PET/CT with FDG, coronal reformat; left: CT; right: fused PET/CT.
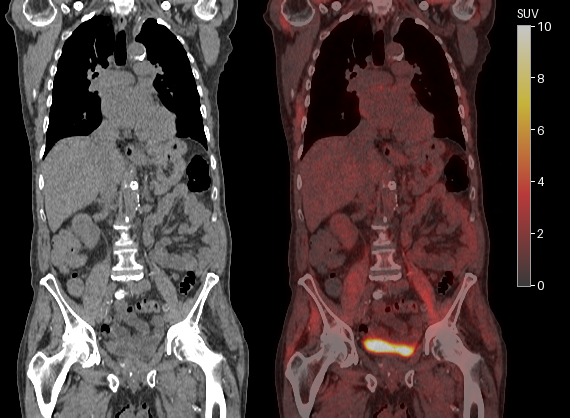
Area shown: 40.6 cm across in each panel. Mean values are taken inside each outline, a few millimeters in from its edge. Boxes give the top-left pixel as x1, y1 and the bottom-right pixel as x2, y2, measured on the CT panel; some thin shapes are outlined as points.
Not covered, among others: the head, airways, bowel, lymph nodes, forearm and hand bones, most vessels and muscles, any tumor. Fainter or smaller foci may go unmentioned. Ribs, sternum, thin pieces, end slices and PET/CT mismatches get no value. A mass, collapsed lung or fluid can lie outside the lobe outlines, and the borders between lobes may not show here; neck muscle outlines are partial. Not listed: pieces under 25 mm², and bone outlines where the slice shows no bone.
The plane lies in the middle of the trunk.
Left adrenal: x1=143 y1=182 x2=151 y2=201. The right adrenal is at x1=95 y1=199 x2=100 y2=203. Bladder x1=104 y1=336 x2=159 y2=357: peak above the display maximum of SUV 10. The right kidney is at x1=73 y1=214 x2=99 y2=246, mean SUV 1.7, above the liver. Liver x1=43 y1=137 x2=124 y2=231 and x1=146 y1=146 x2=166 y2=156: mean SUV 1.4. Lower lobe of the left lung x1=176 y1=109 x2=206 y2=149: mean SUV 0.4, well below the liver. Lower lobe of the right lung x1=43 y1=97 x2=100 y2=156: mean SUV 0.3, well below the liver. Middle lobe of the right lung x1=51 y1=90 x2=97 y2=108: mean SUV 0.3, well below the liver. Upper lobe of the left lung x1=136 y1=19 x2=199 y2=111: mean SUV 0.3, well below the liver. Upper lobe of the right lung x1=53 y1=17 x2=113 y2=98: mean SUV 0.3, well below the liver. Pancreas, x1=150 y1=182 x2=169 y2=194, mean SUV 1.2, similar to the liver. The stomach with its contents is at x1=156 y1=142 x2=185 y2=185, mean SUV 1.3, similar to the liver. The heart muscle is at x1=136 y1=105 x2=175 y2=141, mean SUV 1.3, similar to the liver. Left atrium, x1=103 y1=86 x2=151 y2=128, mean SUV 1.2, similar to the liver. The right atrium is at x1=103 y1=122 x2=114 y2=132. Left ventricle x1=139 y1=109 x2=166 y2=134: mean SUV 1.2, similar to the liver. Aorta, x1=123 y1=172 x2=138 y2=218 and x1=129 y1=43 x2=144 y2=55, mean SUV 1.3, similar to the liver. Left common iliac artery: x1=140 y1=279 x2=149 y2=288. The left iliac artery is at x1=162 y1=304 x2=168 y2=312. Right iliac artery at x1=100 y1=298 x2=110 y2=312. The left iliac vein is at x1=126 y1=281 x2=143 y2=293 and x1=164 y1=313 x2=168 y2=321, mean SUV 1.2, similar to the liver. Right iliac vein x1=106 y1=281 x2=117 y2=297 and x1=96 y1=311 x2=102 y2=323: mean SUV 1.2, similar to the liver. The IVC is at x1=91 y1=122 x2=117 y2=156 and x1=99 y1=174 x2=116 y2=213, mean SUV 1.1, below the liver. The pulmonary artery is at x1=92 y1=71 x2=133 y2=89 and x1=134 y1=62 x2=149 y2=76, mean SUV 1.0, below the liver. Left gluteus medius x1=217 y1=292 x2=230 y2=331: mean SUV 1.3. Right gluteus medius x1=26 y1=292 x2=49 y2=355: mean SUV 1.3. The left gluteus minimus is at x1=203 y1=292 x2=219 y2=338, mean SUV 1.1. Right gluteus minimus, x1=42 y1=294 x2=63 y2=350, mean SUV 1.9. The left iliopsoas muscle is at outline 157,270 168,279 180,302 184,302 187,298 193,296 202,283 202,291 199,297 180,321 171,323 167,318 167,313 169,312 167,302 154,275 and x1=197 y1=369 x2=204 y2=380, mean SUV 2.3. Right iliopsoas muscle, x1=60 y1=261 x2=108 y2=323, mean SUV 1.9. Left iliac bone and acetabulum, outline 209,272 215,274 217,280 208,289 202,304 196,322 197,333 194,335 184,333 177,340 173,340 170,343 170,353 167,353 167,332 170,326 184,321 188,316 203,291, mean SUV 1.4. Left ischiopubic ramus x1=147 y1=369 x2=155 y2=387: mean SUV 1.0. Right iliac bone and acetabulum outline 47,274 53,276 56,288 67,305 82,321 92,328 99,354 98,363 84,365 92,353 91,349 78,340 66,340 64,338 66,324 59,304 52,292 44,284 40,284 40,279: mean SUV 1.1. Right ischiopubic ramus and ischium: x1=108 y1=373 x2=119 y2=391. Left clavicle: x1=162 y1=2 x2=169 y2=10. The right clavicle is at x1=74 y1=2 x2=81 y2=10. Left femur, x1=173 y1=334 x2=225 y2=417, mean SUV 0.7. The right femur is at x1=27 y1=339 x2=88 y2=417, mean SUV 0.6. Left humerus x1=194 y1=0 x2=216 y2=20: mean SUV 0.6. Right humerus x1=23 y1=0 x2=55 y2=25: mean SUV 0.5. The right scapula is at x1=61 y1=4 x2=67 y2=12. The vertebrae (parts of five levels) are at x1=110 y1=0 x2=133 y2=6 and x1=117 y1=9 x2=130 y2=14 and x1=115 y1=227 x2=125 y2=228 and x1=117 y1=236 x2=131 y2=245 and x1=114 y1=249 x2=140 y2=269 and x1=117 y1=276 x2=141 y2=280, mean SUV 1.3. Right ribs: x1=81 y1=13 x2=92 y2=21 and x1=62 y1=32 x2=70 y2=40 and x1=54 y1=51 x2=60 y2=59 and x1=51 y1=66 x2=55 y2=76 and x1=48 y1=81 x2=52 y2=89 and x1=47 y1=96 x2=51 y2=106 and x1=43 y1=116 x2=47 y2=132 and x1=40 y1=146 x2=44 y2=156 and x1=39 y1=174 x2=42 y2=188 and x1=40 y1=210 x2=44 y2=220. Left ribs: x1=157 y1=19 x2=169 y2=27 and x1=176 y1=36 x2=182 y2=42 and x1=187 y1=54 x2=193 y2=63 and x1=192 y1=69 x2=197 y2=78 and x1=197 y1=86 x2=201 y2=96 and x1=200 y1=105 x2=205 y2=117 and x1=204 y1=127 x2=208 y2=141 and x1=211 y1=156 x2=215 y2=168 and x1=211 y1=187 x2=216 y2=198.
Focal uptake in the right arm or shoulder, at x1=24 y1=19 x2=28 y2=23: SUV up to 2.9 here.